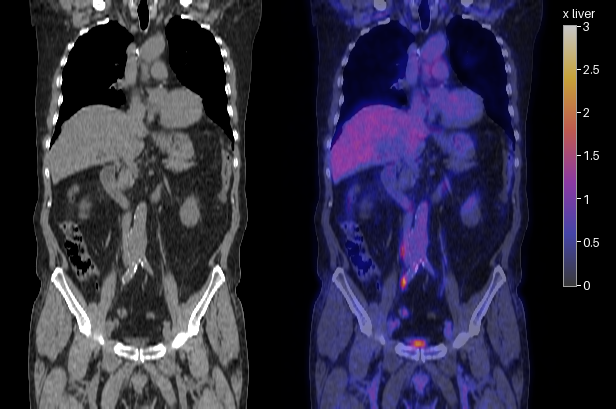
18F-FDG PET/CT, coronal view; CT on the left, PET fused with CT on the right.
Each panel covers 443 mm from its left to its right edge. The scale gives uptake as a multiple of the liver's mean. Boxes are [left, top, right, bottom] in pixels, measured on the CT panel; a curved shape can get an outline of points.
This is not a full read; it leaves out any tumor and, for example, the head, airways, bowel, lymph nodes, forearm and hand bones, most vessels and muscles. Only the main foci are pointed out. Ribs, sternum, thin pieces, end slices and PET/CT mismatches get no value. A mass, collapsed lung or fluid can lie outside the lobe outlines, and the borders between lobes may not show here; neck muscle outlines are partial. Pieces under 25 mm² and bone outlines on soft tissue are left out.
The plane lies in the middle of the trunk.
Urinary bladder, [125, 337, 145, 349], peak uptake 2.1 times the liver's mean. Left kidney at [180, 197, 198, 227]. Right kidney: [81, 200, 89, 218]. Liver, [49, 106, 149, 183], here 1.0 times the whole liver's mean. Left lower lobe: [218, 122, 233, 139]. Right lower lobe outline 64,97 107,97 108,100 116,100 120,105 107,105 106,102 91,102 90,105 81,105 80,108 72,112 72,115 63,119 59,125 59,133 56,134 51,143: mean uptake 0.4 times the liver's. Right middle lobe, [62, 78, 124, 102], mean uptake 0.3 times the liver's. The left upper lobe is at [166, 16, 228, 124], mean uptake 0.2 times the liver's. Right upper lobe, [62, 22, 131, 83], mean uptake 0.2 times the liver's. Pancreas [118, 165, 137, 189] and [165, 156, 193, 171]: mean uptake 0.4 times the liver's. Stomach [156, 134, 193, 161]: mean uptake 0.6 times the liver's. Left thyroid lobe at [150, 6, 156, 18]. The right thyroid lobe is at [129, 3, 136, 18]. The myocardium is at outline 174,87 190,87 191,91 201,97 203,103 201,118 195,121 194,124 189,124 188,127 164,127 163,124 160,124 160,116 164,122 170,122 171,125 181,125 182,122 187,122 188,119 192,119 196,115 196,103 193,97 188,96 187,93 174,93 171,96 169,91 173,91. Left atrium at [155, 106, 162, 111]. The right atrium is at [130, 94, 146, 115], mean uptake 0.8 times the liver's. The left ventricle is at [158, 94, 195, 124], mean uptake 0.7 times the liver's. The aorta is at [128, 203, 146, 258] and [141, 37, 164, 77] and [147, 87, 162, 99], mean uptake 0.8 times the liver's. Left common iliac artery at [139, 256, 151, 274]. Left external iliac artery: [163, 322, 169, 327]. The right iliac artery is at [122, 259, 138, 283]. Right external iliac artery: [113, 318, 117, 324]. Left external iliac or femoral vein at [163, 328, 170, 339]. Right external iliac or femoral vein at [106, 322, 113, 333]. Right common iliac vein at [125, 262, 129, 264]. Inferior vena cava: [122, 212, 131, 258] and [128, 109, 143, 124]. Portal and splenic vein: [125, 159, 136, 164] and [161, 159, 167, 161]. Pulmonary artery, [149, 62, 166, 80], mean uptake 0.8 times the liver's. Left gluteus medius [218, 284, 234, 342]: mean uptake 0.3 times the liver's. The right gluteus medius is at [37, 290, 56, 346], mean uptake 0.3 times the liver's. Left gluteus minimus, [205, 297, 217, 346], mean uptake 0.2 times the liver's. The right gluteus minimus is at [56, 290, 70, 333], mean uptake 0.3 times the liver's. The left iliopsoas is at outline 208,275 210,280 206,292 203,293 200,302 190,312 184,330 176,333 172,327 172,318 166,299 166,278 171,278 175,284 178,302 187,303 193,293 199,292 and [188, 350, 206, 377], mean uptake 0.3 times the liver's. The right iliopsoas is at outline 108,278 112,278 113,292 112,299 105,312 105,327 104,330 92,330 90,318 73,296 70,284 75,287 86,303 94,303 97,306 and [70, 353, 88, 380], mean uptake 0.4 times the liver's. Left ilium outline 216,265 222,272 224,280 212,293 205,311 199,318 196,333 188,333 191,315 205,296: mean uptake 0.4 times the liver's. Left pubic bone [140, 343, 166, 361]: mean uptake 0.6 times the liver's. Left acetabulum and superior pubic ramus: [170, 334, 184, 349]. The right ilium is at outline 56,269 61,269 66,286 80,308 85,312 89,322 90,333 83,333 80,330 77,318 74,312 70,311 63,293 51,280, mean uptake 0.4 times the liver's. Right pubic bone [114, 343, 137, 361]: mean uptake 0.6 times the liver's. Right acetabulum and superior pubic ramus: [95, 337, 103, 346]. The left clavicle is at [181, 0, 191, 5]. The right clavicle is at [94, 0, 104, 11]. Right ribs: [97, 19, 107, 24] and [80, 28, 87, 33] and [68, 44, 73, 49] and [61, 59, 66, 65] and [57, 78, 61, 86] and [58, 97, 61, 105] and [53, 116, 57, 124] and [46, 140, 50, 146] and [45, 169, 47, 177]. Left ribs: [182, 16, 191, 21] and [202, 25, 209, 30] and [215, 37, 220, 43] and [221, 50, 226, 55] and [224, 66, 228, 71] and [225, 84, 229, 93] and [228, 106, 232, 115] and [233, 131, 236, 139] and [234, 159, 236, 164].
Increased uptake in or close to the urinary bladder lies at [135, 340, 138, 346]; peak uptake 2.1 times the liver's mean.